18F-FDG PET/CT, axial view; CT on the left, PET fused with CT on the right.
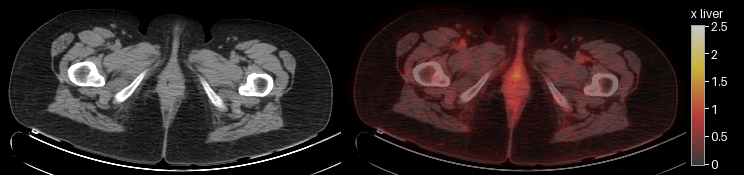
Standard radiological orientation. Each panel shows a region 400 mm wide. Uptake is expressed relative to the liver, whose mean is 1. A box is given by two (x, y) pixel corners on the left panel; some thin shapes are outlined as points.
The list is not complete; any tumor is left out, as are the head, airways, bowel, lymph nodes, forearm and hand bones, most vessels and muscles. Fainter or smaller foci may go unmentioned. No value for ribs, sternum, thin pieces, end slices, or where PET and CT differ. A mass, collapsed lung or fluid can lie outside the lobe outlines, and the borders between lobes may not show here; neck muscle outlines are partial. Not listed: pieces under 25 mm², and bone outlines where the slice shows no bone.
Pelvic level.
Structures:
- Left gluteus maximus: (213, 104)-(280, 141); about 0.2 x liver
- Right gluteus maximus: (55, 89)-(118, 130); about 0.2 x liver
- Left ischiopubic ramus and ischium: outline (202, 81) (204, 81) (221, 100) (223, 105) (222, 108) (219, 108) (211, 101) (203, 87)
- Right ischiopubic ramus and ischium: outline (143, 72) (143, 77) (133, 91) (124, 100) (118, 101) (115, 96)
- Left femur: (240, 73)-(272, 96); about 0.3 x liver
- Right femur: (68, 61)-(103, 86); about 0.4 x liver